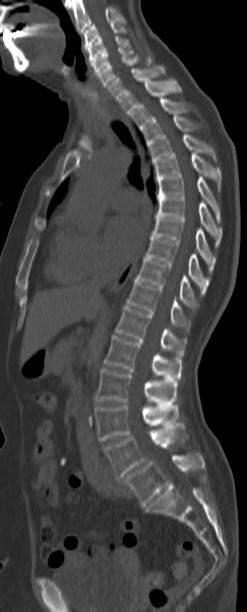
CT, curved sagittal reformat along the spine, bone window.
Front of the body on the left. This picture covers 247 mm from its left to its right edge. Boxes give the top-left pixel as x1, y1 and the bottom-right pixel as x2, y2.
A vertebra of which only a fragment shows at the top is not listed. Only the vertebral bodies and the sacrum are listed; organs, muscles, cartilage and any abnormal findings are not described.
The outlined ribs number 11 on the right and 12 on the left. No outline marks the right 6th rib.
Levels are numbered from the top of the neck down, with 7 cervical, then 12 thoracic (whether or not they carry ribs), then lumbar. Counted this way, this spine has five lumbar vertebrae, the last being L5.
C2: x1=72 y1=0 x2=91 y2=32 (cut by the top edge). C3 at x1=85 y1=29 x2=97 y2=41. C4: x1=88 y1=43 x2=103 y2=56. The C5 vertebra is at x1=93 y1=56 x2=107 y2=69. C6 at x1=100 y1=69 x2=112 y2=81. C7: x1=109 y1=82 x2=123 y2=96. T1 at x1=121 y1=94 x2=136 y2=111. T2: x1=132 y1=109 x2=149 y2=124. The T3 vertebra is at x1=143 y1=123 x2=161 y2=140. T4: x1=150 y1=140 x2=170 y2=158. T5 at x1=155 y1=158 x2=178 y2=176. The T6 vertebra is at x1=159 y1=177 x2=183 y2=196. T7: x1=159 y1=198 x2=184 y2=216. The T8 vertebra is at x1=154 y1=219 x2=183 y2=239. T9: x1=148 y1=240 x2=177 y2=261. T10: x1=140 y1=260 x2=167 y2=284. T11 at x1=129 y1=284 x2=160 y2=309. T12: x1=117 y1=309 x2=149 y2=338. The L1 vertebra is at x1=106 y1=337 x2=138 y2=368. L2: x1=98 y1=371 x2=130 y2=400. The L3 vertebra is at x1=96 y1=408 x2=128 y2=438. L4 at x1=106 y1=438 x2=141 y2=475. The L5 vertebra is at x1=128 y1=465 x2=164 y2=501. Sacrum and coccyx: x1=145 y1=480 x2=225 y2=602.